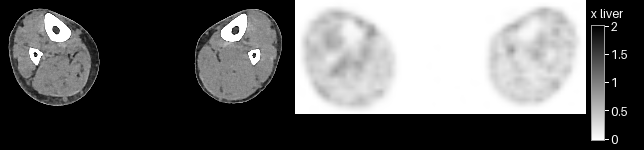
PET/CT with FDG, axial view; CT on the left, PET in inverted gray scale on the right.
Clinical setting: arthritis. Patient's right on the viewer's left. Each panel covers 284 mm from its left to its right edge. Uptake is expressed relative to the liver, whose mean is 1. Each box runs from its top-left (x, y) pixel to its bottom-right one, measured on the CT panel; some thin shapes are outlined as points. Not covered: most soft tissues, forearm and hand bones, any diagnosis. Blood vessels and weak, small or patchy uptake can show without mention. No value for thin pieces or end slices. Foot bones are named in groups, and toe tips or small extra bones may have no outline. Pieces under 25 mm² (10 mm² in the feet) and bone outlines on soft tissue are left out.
The slice passes through the lower legs.
The left fibula is at (249, 48) to (260, 64). Right fibula at (29, 47) to (41, 64). The left tibia is at (221, 13) to (248, 41), about 0.1 x liver. Right tibia, (43, 11) to (70, 43), about 0.1 x liver.